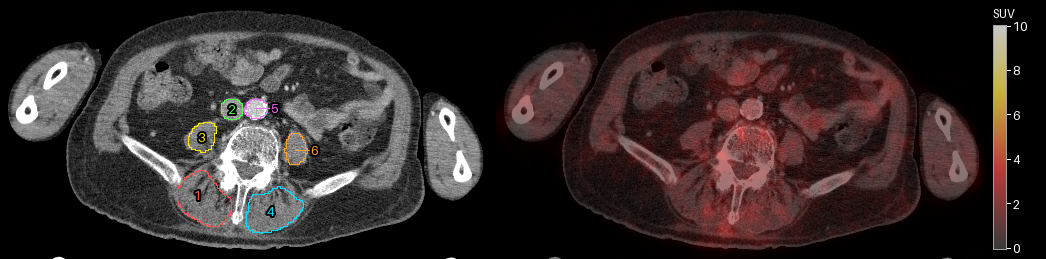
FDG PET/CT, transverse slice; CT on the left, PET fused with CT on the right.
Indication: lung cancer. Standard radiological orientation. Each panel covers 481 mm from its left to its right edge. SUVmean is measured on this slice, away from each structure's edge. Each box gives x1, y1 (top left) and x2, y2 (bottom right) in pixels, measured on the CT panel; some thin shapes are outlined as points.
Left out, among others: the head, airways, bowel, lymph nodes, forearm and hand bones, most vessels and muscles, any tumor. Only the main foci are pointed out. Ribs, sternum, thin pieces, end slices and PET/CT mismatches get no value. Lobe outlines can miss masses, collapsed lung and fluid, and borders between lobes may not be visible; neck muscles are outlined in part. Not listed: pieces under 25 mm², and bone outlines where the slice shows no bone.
Level of the iliac crests.
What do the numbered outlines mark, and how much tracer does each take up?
1: right deep back muscles, SUVmean 1.3
2: inferior vena cava, SUVmean 1.8
3: right psoas, SUVmean 1.3
4: left deep back muscles, SUVmean 1.5
5: aorta, SUVmean 1.7
6: left psoas, SUVmean 1.4
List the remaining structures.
Left ilium: x1=308 y1=171 x2=357 y2=196
Right ilium: outline 121,136 136,140 173,163 179,181 167,181 132,152; SUVmean 1.1
Vertebra: x1=214 y1=126 x2=277 y2=223; SUVmean 1.7